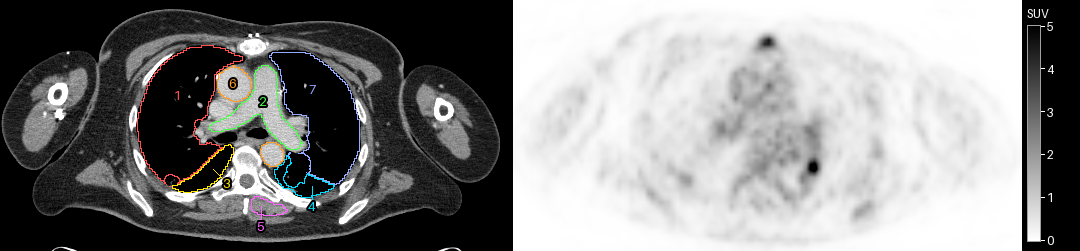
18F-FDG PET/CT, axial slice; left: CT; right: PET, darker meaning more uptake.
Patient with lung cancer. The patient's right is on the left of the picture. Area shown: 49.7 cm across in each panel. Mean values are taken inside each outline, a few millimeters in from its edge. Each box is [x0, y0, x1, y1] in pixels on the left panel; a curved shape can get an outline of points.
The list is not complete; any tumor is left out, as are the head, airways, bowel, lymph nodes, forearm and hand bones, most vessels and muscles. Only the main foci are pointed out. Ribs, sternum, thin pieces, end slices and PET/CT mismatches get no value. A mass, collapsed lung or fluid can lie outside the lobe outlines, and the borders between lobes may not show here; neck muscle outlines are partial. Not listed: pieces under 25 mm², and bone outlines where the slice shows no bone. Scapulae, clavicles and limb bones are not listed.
Thoracic level.
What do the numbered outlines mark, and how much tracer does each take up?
1: right upper lobe, SUVmean 0.5
2: pulmonary artery, SUVmean 1.5
3: right lower lobe, SUVmean 0.5
4: left lower lobe
5: left deep back muscles, SUVmean 0.9
6: aorta, SUVmean 1.6
7: left upper lobe, SUVmean 0.5
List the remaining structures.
Right deep back muscles: [203, 195, 242, 214]; SUVmean 0.8
Sternum: [240, 35, 265, 54]
Vertebrae (parts of two levels): [240, 147, 260, 161] and outline 234,159 237,165 254,170 260,183 279,200 272,200 256,191 248,194 231,192 219,200 215,198 218,190 235,180 237,165 and [243, 198, 248, 212]
Right ribs: [143, 55, 171, 84] and [129, 107, 136, 131] and [134, 150, 145, 174] and [216, 169, 233, 186] and [167, 192, 200, 200]
Left ribs: [355, 101, 365, 121] and [358, 145, 367, 166] and outline 263,169 275,183 292,195 310,199 317,204 300,206 281,198 261,179 260,173 and [340, 179, 353, 194]
A focus of increased uptake lies in the left lung field, in or next to the left upper lobe, at [294, 158, 305, 174]; peak above SUV 5, the top of the scale. Focal uptake in the sternum, at [251, 39, 256, 44]: peak SUV 4.5 in this picture.